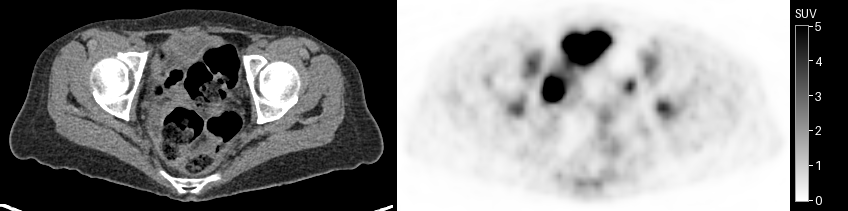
[18F]FDG PET/CT, axial view; CT on the left, PET in inverted gray scale on the right.
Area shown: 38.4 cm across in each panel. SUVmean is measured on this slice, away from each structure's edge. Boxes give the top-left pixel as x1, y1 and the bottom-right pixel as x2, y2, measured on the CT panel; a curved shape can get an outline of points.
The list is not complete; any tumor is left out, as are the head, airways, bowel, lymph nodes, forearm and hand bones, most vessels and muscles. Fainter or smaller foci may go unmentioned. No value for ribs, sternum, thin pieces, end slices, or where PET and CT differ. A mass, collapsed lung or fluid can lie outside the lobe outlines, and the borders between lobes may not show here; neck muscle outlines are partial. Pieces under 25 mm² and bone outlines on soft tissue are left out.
The slice passes through the pelvis.
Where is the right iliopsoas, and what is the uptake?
At x1=95 y1=31 x2=131 y2=50; SUVmean about 0.7.
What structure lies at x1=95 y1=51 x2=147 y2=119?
Right hip bone, SUVmean about 2.2.
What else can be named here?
Right iliac or femoral artery: x1=128 y1=35 x2=137 y2=42
Left gluteus minimus: outline 316,65 320,68 317,99 303,114 292,117 290,115 293,109 307,93; SUVmean about 0.8
Left gluteus maximus: outline 335,117 338,117 337,128 326,142 279,154 235,176 228,173 228,166 239,154 265,138 298,131; SUVmean about 0.7
Left iliac or femoral artery: x1=258 y1=38 x2=267 y2=47
Left femur: x1=259 y1=61 x2=299 y2=101; SUVmean about 0.7
Left iliopsoas: x1=262 y1=38 x2=301 y2=57; SUVmean about 0.6
Left gluteus medius: x1=304 y1=71 x2=340 y2=124; SUVmean about 0.7
Right iliac or femoral vein: x1=136 y1=40 x2=144 y2=50
Left iliac or femoral vein: x1=247 y1=43 x2=257 y2=53
Right gluteus maximus: outline 53,108 114,132 157,166 160,179 64,136 56,128 51,113; SUVmean about 0.6
Right gluteus medius: x1=48 y1=54 x2=75 y2=111; SUVmean about 0.8
Coccyx or lowest sacrum: x1=161 y1=171 x2=218 y2=191
Right gluteus minimus: x1=70 y1=71 x2=97 y2=108; SUVmean about 0.6
Right femur: x1=90 y1=57 x2=128 y2=96; SUVmean about 0.7
Left hip bone: x1=244 y1=55 x2=297 y2=124; SUVmean about 2.2
Further areas of uptake in the abdomen or pelvis: x1=165 y1=30 x2=214 y2=65 and x1=145 y1=75 x2=168 y2=102; brightest of these: peak over SUV 5, where the scale ends.